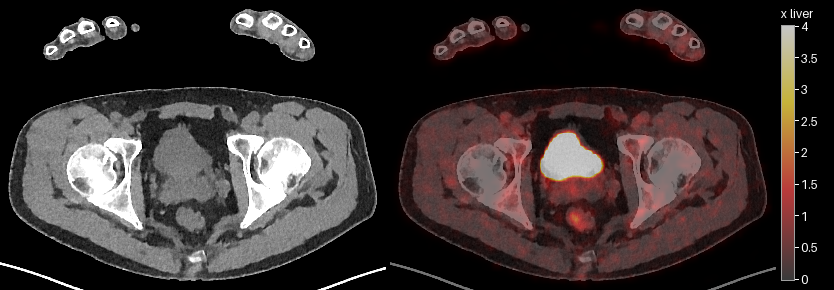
[18F]FDG PET/CT, transverse slice; CT on the left, PET fused with CT on the right.
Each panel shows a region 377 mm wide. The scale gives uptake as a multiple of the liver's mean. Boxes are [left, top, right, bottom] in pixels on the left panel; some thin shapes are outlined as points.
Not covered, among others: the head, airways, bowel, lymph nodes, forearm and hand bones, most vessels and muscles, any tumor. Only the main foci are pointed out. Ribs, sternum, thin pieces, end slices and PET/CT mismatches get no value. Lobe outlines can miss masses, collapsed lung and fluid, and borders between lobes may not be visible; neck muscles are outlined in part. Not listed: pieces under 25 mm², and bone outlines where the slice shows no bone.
Pelvic level.
[{"structure": "urinary bladder", "location": "[154, 126, 209, 177]", "uptake": "peak above 4 times the liver's mean, the top of the scale"}, {"structure": "left external iliac or femoral artery", "location": "[249, 112, 259, 122]"}, {"structure": "right external iliac or femoral artery", "location": "[111, 112, 121, 122]"}, {"structure": "left external iliac or femoral vein", "location": "[242, 116, 253, 131]"}, {"structure": "right external iliac or femoral vein", "location": "[120, 119, 133, 134]"}, {"structure": "left gluteus maximus", "location": "outline 345,190 353,193 353,203 336,222 316,229 287,248 250,262 222,269 213,265 214,256 225,244 242,240 297,210", "uptake": "mean uptake 0.3 times the liver's"}, {"structure": "right gluteus maximus", "location": "outline 28,178 31,186 46,201 91,213 148,246 167,250 175,260 175,268 148,265 42,219 32,211 26,198", "uptake": "mean uptake 0.3 times the liver's"}, {"structure": "left gluteus medius", "location": "[323, 187, 336, 197]"}, {"structure": "right gluteus medius", "location": "[26, 127, 58, 202]", "uptake": "mean uptake 0.4 times the liver's"}, {"structure": "left gluteus minimus", "location": "[310, 166, 322, 188]"}, {"structure": "right gluteus minimus", "location": "outline 51,161 56,161 65,182 75,195 63,191 54,182 49,168"}, {"structure": "left iliopsoas", "location": "[260, 110, 295, 134]", "uptake": "mean uptake 0.5 times the liver's"}, {"structure": "right iliopsoas", "location": "[81, 112, 115, 135]", "uptake": "mean uptake 0.4 times the liver's"}, {"structure": "left acetabulum, superior pubic ramus and ischium", "location": "outline 227,135 262,138 262,145 249,161 252,179 282,189 285,194 280,202 246,227 243,223 249,208 249,192 243,160 227,148", "uptake": "mean uptake 0.6 times the liver's"}, {"structure": "right hip bone around the acetabulum", "location": "[89, 138, 142, 227]", "uptake": "mean uptake 0.6 times the liver's"}, {"structure": "coccyx or lowest sacrum", "location": "[190, 251, 203, 260]"}, {"structure": "left femur", "location": "[258, 137, 312, 191]", "uptake": "mean uptake 0.2 times the liver's"}, {"structure": "right femur", "location": "[66, 143, 117, 196]", "uptake": "mean uptake 0.2 times the liver's"}]